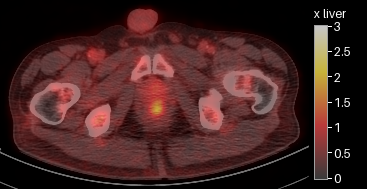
[18F]FDG PET/CT, axial view; PET fused with CT.
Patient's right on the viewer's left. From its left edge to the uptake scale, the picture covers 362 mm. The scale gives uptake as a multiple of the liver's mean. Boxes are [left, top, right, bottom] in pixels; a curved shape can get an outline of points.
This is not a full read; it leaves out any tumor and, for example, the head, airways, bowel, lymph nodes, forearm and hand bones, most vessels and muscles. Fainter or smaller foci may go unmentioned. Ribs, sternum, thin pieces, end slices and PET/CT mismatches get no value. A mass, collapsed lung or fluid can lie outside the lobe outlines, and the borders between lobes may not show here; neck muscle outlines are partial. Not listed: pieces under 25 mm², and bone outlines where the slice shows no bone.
Pelvis.
On this slice:
- Right femoral artery: [90, 51, 95, 56]
- Left gluteus maximus: [171, 116, 276, 165]; mean uptake 0.3 times the liver's
- Right gluteus maximus: [35, 129, 146, 167]; mean uptake 0.4 times the liver's
- Left iliopsoas: [215, 48, 245, 65]; mean uptake 0.4 times the liver's
- Right iliopsoas: [64, 60, 88, 79]; mean uptake 0.4 times the liver's
- Left ischium: [199, 91, 222, 129]; mean uptake 0.8 times the liver's
- Left pubic body: [153, 53, 173, 77]; mean uptake 0.7 times the liver's
- Right ischium: [86, 105, 109, 136]; mean uptake 1.0 times the liver's
- Right pubic body: [131, 55, 150, 80]; mean uptake 0.8 times the liver's
- Left femur: [223, 69, 277, 113]; mean uptake 0.4 times the liver's
- Right femur: [30, 82, 80, 124]; mean uptake 0.5 times the liver's